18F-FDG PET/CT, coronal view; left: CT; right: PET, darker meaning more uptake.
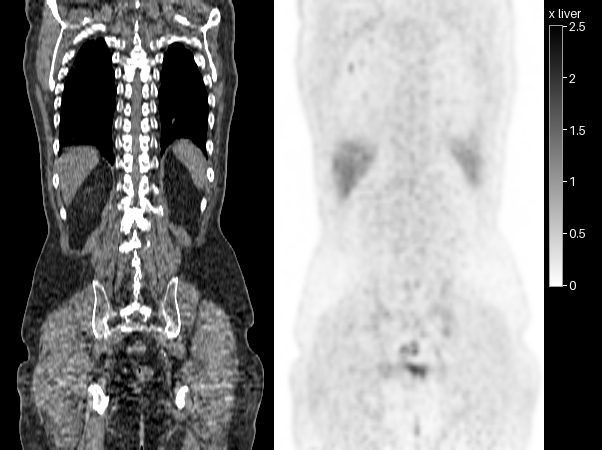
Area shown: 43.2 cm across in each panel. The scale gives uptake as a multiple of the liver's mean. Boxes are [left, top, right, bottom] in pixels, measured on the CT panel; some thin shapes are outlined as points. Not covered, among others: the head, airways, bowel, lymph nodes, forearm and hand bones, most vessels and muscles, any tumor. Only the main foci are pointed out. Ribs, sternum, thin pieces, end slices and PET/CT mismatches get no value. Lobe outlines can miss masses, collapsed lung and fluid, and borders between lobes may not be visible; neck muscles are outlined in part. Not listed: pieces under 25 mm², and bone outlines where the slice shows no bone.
The plane lies in the back part of the trunk.
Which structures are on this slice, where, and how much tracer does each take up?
| Structure | Location | Uptake |
|---|---|---|
| liver | [59, 147, 98, 205] | here 1.0 times the whole liver's mean |
| left lower lobe | [160, 44, 207, 152] | mean uptake 0.3 times the liver's |
| right lower lobe | [59, 50, 115, 161] | mean uptake 0.3 times the liver's |
| right upper lobe | [76, 37, 105, 61] | - |
| spleen | [173, 141, 205, 186] | mean uptake 0.8 times the liver's |
| left deep back muscles | [141, 219, 178, 296] and [140, 12, 159, 49] | mean uptake 0.3 times the liver's |
| right deep back muscles | [94, 225, 131, 305] and [115, 9, 133, 52] | mean uptake 0.3 times the liver's |
| left gluteus maximus | [184, 303, 235, 449] | mean uptake 0.3 times the liver's |
| right gluteus maximus | [35, 306, 93, 449] | mean uptake 0.3 times the liver's |
| left gluteus medius | [178, 281, 200, 324] | mean uptake 0.3 times the liver's |
| right gluteus medius | [71, 284, 92, 321] | mean uptake 0.3 times the liver's |
| left ilium | [162, 278, 180, 336] | mean uptake 0.6 times the liver's |
| left ischium | [175, 387, 187, 408] | - |
| right ilium | [92, 281, 109, 336] | mean uptake 0.5 times the liver's |
| right ischium | [89, 384, 107, 415] | mean uptake 0.3 times the liver's |
| sacrum | [104, 300, 166, 336] | mean uptake 0.4 times the liver's |
| left scapula | outline 213,9 217,9 219,12 219,21 214,27 208,28 205,40 216,72 215,80 211,77 212,69 210,68 209,56 204,46 203,31 200,30 209,21 210,12 and [176, 19, 189, 24] | mean uptake 0.3 times the liver's |
| right scapula | outline 48,0 55,0 61,22 66,22 67,25 80,25 85,19 85,24 82,24 81,27 63,28 53,62 52,77 54,86 52,90 49,78 53,53 59,40 61,25 54,18 53,12 48,5 | - |
| vertebrae (parts of 16 levels) | [136, 0, 138, 5] and [134, 22, 139, 46] and [118, 41, 124, 49] and [150, 41, 158, 49] and [130, 47, 145, 58] and [120, 56, 154, 71] and [123, 69, 133, 80] and [141, 72, 150, 80] and [125, 84, 131, 96] and [142, 84, 148, 96] and [124, 103, 130, 115] and [142, 103, 148, 115] and [123, 119, 130, 130] and [140, 119, 148, 133] and [123, 137, 131, 149] and [140, 137, 148, 152] and [139, 153, 149, 171] and [123, 156, 131, 171] and [123, 175, 132, 199] and [139, 178, 148, 202] and outline 123,197 127,197 129,209 132,206 141,209 143,200 148,200 154,209 157,206 161,206 160,215 158,211 142,211 143,227 138,227 134,218 129,230 127,230 124,209 118,208 118,203 121,202 and [120, 219, 126, 230] and [145, 219, 150, 230] and [125, 231, 139, 249] and [119, 244, 124, 252] and [132, 250, 139, 268] and [134, 269, 140, 286] and [133, 284, 139, 296] | mean uptake 0.5 times the liver's |
| right ribs | outline 93,25 104,25 104,30 94,30 93,33 88,33 87,36 82,37 82,40 78,40 77,43 74,43 75,37 77,37 81,31 87,31 88,28 92,28 and [105, 37, 115, 46] and [63, 50, 72, 65] and [113, 53, 119, 61] and [59, 69, 66, 77] and [116, 69, 120, 77] and [117, 81, 123, 93] and [56, 84, 62, 93] and [54, 97, 60, 108] and [117, 100, 123, 108] and [54, 116, 58, 127] and [116, 119, 121, 127] and [116, 137, 121, 149] and [53, 141, 58, 152] and [116, 156, 121, 168] and [53, 175, 57, 186] and [117, 184, 119, 190] and [61, 209, 65, 218] | - |
| left ribs | [160, 37, 199, 46] and [155, 53, 161, 61] and [195, 56, 204, 68] and [153, 69, 159, 80] and [204, 75, 210, 86] and [150, 81, 156, 96] and [209, 94, 214, 105] and [150, 103, 155, 111] and [209, 112, 213, 127] and [150, 119, 156, 127] and [150, 137, 156, 146] and [206, 141, 212, 152] and [151, 156, 157, 168] and [208, 169, 213, 180] and [201, 200, 205, 211] | - |